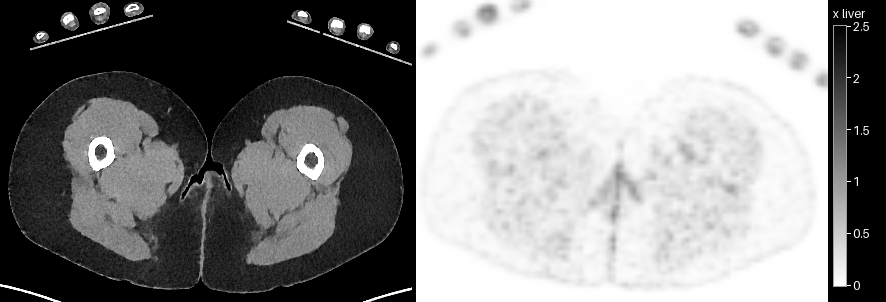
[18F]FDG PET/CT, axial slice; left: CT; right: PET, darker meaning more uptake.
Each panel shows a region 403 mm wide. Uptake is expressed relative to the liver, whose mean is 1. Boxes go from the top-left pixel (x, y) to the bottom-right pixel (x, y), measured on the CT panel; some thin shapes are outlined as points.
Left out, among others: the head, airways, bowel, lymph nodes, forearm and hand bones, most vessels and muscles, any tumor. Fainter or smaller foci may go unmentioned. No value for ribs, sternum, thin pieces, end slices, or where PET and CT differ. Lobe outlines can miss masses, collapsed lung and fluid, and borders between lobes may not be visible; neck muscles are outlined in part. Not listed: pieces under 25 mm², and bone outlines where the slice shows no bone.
Upper thighs.
Structures:
Left gluteus maximus: (251, 193) to (335, 264); about 0.3 x liver
Right gluteus maximus: (74, 188) to (147, 257); about 0.3 x liver
Left femur: (297, 141) to (323, 179); about 0.2 x liver
Right femur: (88, 135) to (114, 170); about 0.2 x liver